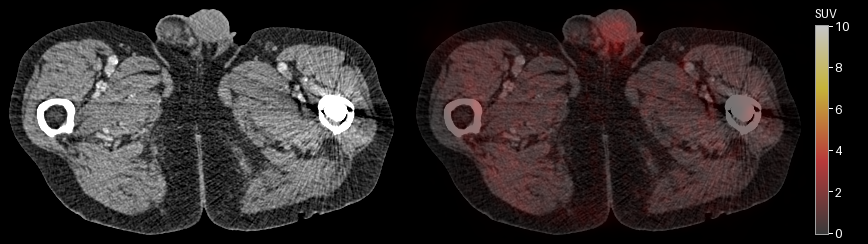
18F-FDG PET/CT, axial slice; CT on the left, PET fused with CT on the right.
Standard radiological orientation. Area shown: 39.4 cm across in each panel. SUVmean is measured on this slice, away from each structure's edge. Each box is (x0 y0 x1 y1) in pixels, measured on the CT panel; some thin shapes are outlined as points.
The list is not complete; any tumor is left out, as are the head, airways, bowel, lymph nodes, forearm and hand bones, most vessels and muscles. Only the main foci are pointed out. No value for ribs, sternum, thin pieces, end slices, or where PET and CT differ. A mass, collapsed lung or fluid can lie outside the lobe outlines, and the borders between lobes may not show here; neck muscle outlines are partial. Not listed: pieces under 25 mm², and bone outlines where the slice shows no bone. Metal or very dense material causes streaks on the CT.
Upper thighs.
Structures:
Left gluteus maximus: (248 155 341 210); mean SUV 0.6
Right gluteus maximus: (68 145 162 210); mean SUV 0.8
Left femur: (318 94 353 134); mean SUV 0.5
Right femur: (37 98 74 136); mean SUV 0.8